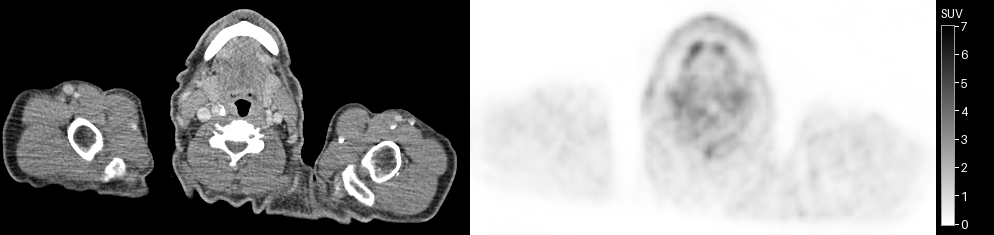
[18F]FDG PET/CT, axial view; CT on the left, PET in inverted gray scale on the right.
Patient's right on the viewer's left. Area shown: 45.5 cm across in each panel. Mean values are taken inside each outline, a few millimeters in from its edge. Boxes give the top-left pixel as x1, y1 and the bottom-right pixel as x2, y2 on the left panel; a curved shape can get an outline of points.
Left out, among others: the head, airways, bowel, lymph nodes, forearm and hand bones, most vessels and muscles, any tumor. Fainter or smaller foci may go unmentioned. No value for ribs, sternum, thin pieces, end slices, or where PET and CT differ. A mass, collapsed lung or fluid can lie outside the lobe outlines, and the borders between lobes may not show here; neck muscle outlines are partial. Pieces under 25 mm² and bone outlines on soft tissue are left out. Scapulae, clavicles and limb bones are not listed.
Level of the middle cervical spine.
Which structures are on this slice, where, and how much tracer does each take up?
| Structure | Location |
|---|---|
| cervical vertebrae (parts of two levels) | x1=233 y1=121 x2=244 y2=125 and x1=210 y1=123 x2=263 y2=166 |
Focal uptake at the level of the middle of the neck, over 4 cm in front of the spine, at x1=215 y1=42 x2=233 y2=66: peak SUV 4.5 in this picture. A focus of increased uptake lies at the level of the middle of the neck, over 4 cm in front of the spine, at x1=243 y1=44 x2=254 y2=54; peak SUV 3.6 in this picture. Focal uptake at the level of the middle of the neck, right of the midline, in front of the spine, at x1=200 y1=83 x2=236 y2=122: peak SUV 3.4 in this picture. There is a focus of increased uptake at the level of the middle of the neck, near the midline, next to the spine (peak SUV 3.4 in this picture), at x1=235 y1=146 x2=243 y2=154. Focal uptake at the level of the middle of the neck, left of the midline, in front of the spine, at x1=245 y1=89 x2=275 y2=114: peak SUV 3.3 in this picture. Focal uptake at the level of the middle of the neck, near the midline, next to the spine, at x1=238 y1=117 x2=245 y2=120: peak SUV 2.8 in this picture. At the edge of a vertebra, degenerative change or muscle can take up FDG; infection, inflammation or a tumor can look the same.